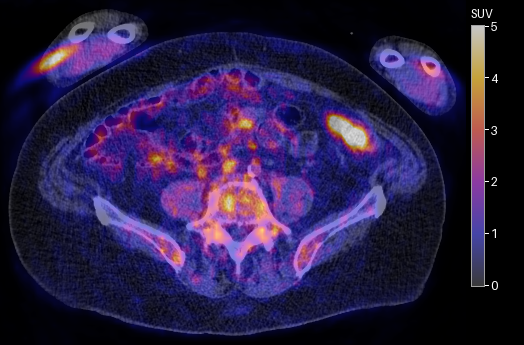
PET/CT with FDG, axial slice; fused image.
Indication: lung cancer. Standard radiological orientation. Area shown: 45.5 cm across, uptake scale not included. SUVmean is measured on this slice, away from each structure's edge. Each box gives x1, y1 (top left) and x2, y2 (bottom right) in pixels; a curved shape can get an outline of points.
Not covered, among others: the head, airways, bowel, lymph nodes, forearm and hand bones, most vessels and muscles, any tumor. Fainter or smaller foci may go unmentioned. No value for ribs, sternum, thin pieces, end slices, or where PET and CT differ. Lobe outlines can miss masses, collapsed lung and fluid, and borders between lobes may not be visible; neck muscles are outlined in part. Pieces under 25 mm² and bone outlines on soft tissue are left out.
Level of the iliac crests.
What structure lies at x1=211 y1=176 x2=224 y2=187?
Right common iliac vein.
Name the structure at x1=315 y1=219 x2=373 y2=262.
Left gluteus medius, SUVmean 0.7.
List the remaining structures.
Left deep back muscles: x1=246 y1=256 x2=291 y2=295; SUVmean 1.1
Right gluteus medius: x1=108 y1=226 x2=160 y2=261; SUVmean 1.0
Left psoas: x1=271 y1=177 x2=310 y2=216; SUVmean 1.6
Vertebra: outline 231,182 256,183 271,216 290,231 266,235 268,250 262,242 251,245 240,259 239,273 225,244 209,241 205,233 188,228 189,223 206,215 212,192; SUVmean 2.8
Right psoas: x1=163 y1=180 x2=202 y2=218; SUVmean 1.8
Left common iliac vein: x1=229 y1=172 x2=248 y2=181
Right deep back muscles: x1=186 y1=248 x2=233 y2=295; SUVmean 1.0
Right common iliac artery: x1=223 y1=159 x2=237 y2=171
Left ilium: outline 374,185 381,185 384,194 385,207 381,215 360,219 329,236 316,249 302,276 295,276 294,257 301,239 348,214; SUVmean 1.6
Right ilium: outline 95,196 110,202 129,219 168,234 185,256 180,272 175,272 165,256 136,231 111,222 103,224 95,215; SUVmean 1.6
Left common iliac artery: x1=248 y1=163 x2=260 y2=176
There is a focus of increased uptake in or next to an elbow, forearm or hand (peak above SUV 5, the top of the scale), at x1=42 y1=51 x2=65 y2=67.
There is increased uptake outside the named organs at x1=328 y1=115 x2=366 y2=147 (peak above SUV 5, the top of the scale).